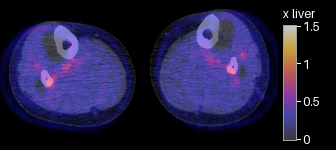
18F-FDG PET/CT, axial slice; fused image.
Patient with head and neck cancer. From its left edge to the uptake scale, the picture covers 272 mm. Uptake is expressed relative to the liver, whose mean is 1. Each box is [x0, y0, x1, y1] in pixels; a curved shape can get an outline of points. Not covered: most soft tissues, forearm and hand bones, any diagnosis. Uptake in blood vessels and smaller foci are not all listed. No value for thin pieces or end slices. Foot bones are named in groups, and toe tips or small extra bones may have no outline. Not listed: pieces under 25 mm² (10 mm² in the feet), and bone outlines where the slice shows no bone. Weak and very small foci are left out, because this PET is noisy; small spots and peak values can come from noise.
Lower legs.
Left fibula at [227, 57, 237, 73]. The right fibula is at [40, 70, 52, 86]. Left tibia, [196, 14, 218, 49], mean uptake 0.2 times the liver's. The right tibia is at [53, 25, 77, 59], mean uptake 0.2 times the liver's.